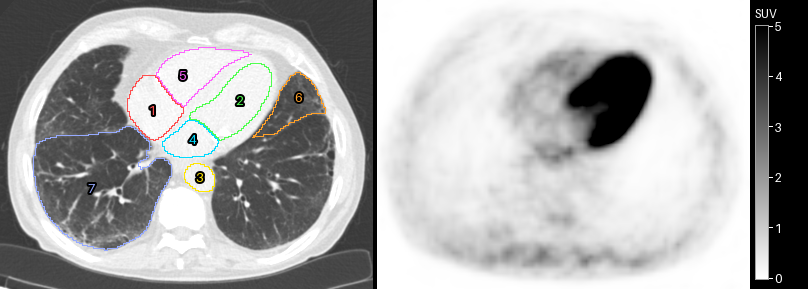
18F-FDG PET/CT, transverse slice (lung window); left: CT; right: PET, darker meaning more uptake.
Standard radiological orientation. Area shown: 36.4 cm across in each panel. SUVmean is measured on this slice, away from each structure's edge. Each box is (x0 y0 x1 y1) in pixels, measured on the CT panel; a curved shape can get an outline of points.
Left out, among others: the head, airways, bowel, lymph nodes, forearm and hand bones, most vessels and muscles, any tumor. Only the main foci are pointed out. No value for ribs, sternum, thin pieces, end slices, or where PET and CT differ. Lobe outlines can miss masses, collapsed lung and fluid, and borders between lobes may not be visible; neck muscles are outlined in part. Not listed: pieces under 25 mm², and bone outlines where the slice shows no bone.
The slice passes through the chest.
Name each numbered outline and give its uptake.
1: right atrium, SUVmean about 1.3
2: left ventricle, over SUV 5, where the scale ends
3: aorta, SUVmean about 0.8
4: left atrium, SUVmean about 1.9
5: right ventricle, SUVmean about 2.0
6: left upper lobe, SUVmean about 0.3
7: right lower lobe, SUVmean about 0.5
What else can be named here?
Left lower lobe: (212 114 334 250); SUVmean about 0.3
Right middle lobe: (35 44 129 143); SUVmean about 0.3
Myocardium: outline 249,55 260,55 274,64 280,78 277,99 271,113 248,140 224,146 221,141 241,131 258,114 269,96 272,86 269,67 261,62 247,63 208,102 196,106 189,114 185,113 185,106 224,67; over SUV 5, where the scale ends
Left deep back muscles: (187 251 235 268); SUVmean about 1.6
Right deep back muscles: (130 249 175 268); SUVmean about 1.7 outside the focus
Sternum: (190 37 207 42)
Vertebrae (parts of two levels): (159 187 203 230) and (153 238 204 253) and (178 258 183 268); SUVmean about 1.3
Right ribs: (30 92 44 126) and (24 155 32 190) and outline 42,223 49,224 85,254 100,259 87,260 68,251 48,234
Left ribs: (299 64 318 80) and (333 118 345 156) and (330 177 341 210) and outline 310,232 315,232 315,236 297,253 277,262 259,262 261,258 271,258 285,252
There is a focus of increased uptake in the right deep back muscles (peak SUV 2.6 in this picture), at (162 252 167 258).